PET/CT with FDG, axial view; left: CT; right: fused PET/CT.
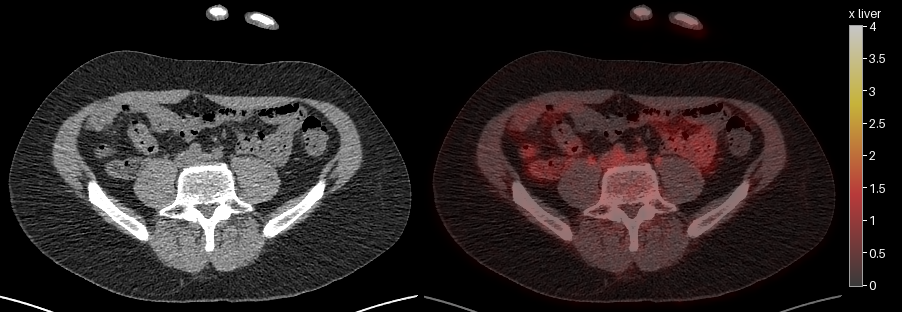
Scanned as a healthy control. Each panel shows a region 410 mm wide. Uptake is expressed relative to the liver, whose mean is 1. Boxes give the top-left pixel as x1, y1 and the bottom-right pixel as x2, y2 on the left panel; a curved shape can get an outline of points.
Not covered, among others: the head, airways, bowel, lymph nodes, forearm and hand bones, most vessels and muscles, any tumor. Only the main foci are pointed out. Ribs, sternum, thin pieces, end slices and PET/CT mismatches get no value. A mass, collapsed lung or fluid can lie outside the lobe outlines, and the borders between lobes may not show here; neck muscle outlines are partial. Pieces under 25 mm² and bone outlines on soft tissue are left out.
Lower abdomen, at the iliac crests.
Anatomy and uptake:
Left common iliac artery: x1=212 y1=148 x2=223 y2=159
Right common iliac artery: x1=187 y1=143 x2=200 y2=154
Left common iliac vein: x1=193 y1=152 x2=212 y2=160
Right common iliac vein: x1=175 y1=152 x2=192 y2=167
Left paraspinal muscles: x1=217 y1=221 x2=262 y2=268; about 0.3 x liver
Right paraspinal muscles: x1=153 y1=223 x2=203 y2=268; about 0.3 x liver
Right gluteus medius: x1=96 y1=211 x2=125 y2=233
Left psoas muscle: x1=232 y1=157 x2=276 y2=200; about 0.3 x liver
Right psoas muscle: x1=135 y1=158 x2=176 y2=207; about 0.3 x liver
Right iliacus muscle: x1=112 y1=198 x2=136 y2=214
Left iliac bone: outline 321,178 325,178 322,196 274,236 264,236 263,229 269,220 296,206; about 0.3 x liver
Right iliac bone: outline 90,180 99,185 116,208 145,226 149,232 148,241 141,241 90,202 87,196; about 0.3 x liver
Vertebra: x1=160 y1=165 x2=251 y2=250; about 0.6 x liver